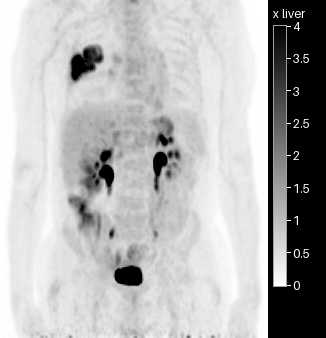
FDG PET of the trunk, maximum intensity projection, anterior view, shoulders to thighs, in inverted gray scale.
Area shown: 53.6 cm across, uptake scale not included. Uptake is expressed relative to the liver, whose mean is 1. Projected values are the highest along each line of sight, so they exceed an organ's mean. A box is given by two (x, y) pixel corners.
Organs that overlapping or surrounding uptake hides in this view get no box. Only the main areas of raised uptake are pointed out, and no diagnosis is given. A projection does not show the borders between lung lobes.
Organs that stand out:
Liver: (60, 102)-(162, 190); projected value about 1.1 x the liver's mean
Stomach: (140, 114)-(177, 150); peak uptake 2.6 times the liver's mean
Left kidney: (149, 122)-(188, 185); peak above 4 times the liver's mean, the top of the scale
Right kidney: (80, 142)-(117, 195); peak above 4 times the liver's mean, the top of the scale
Urinary bladder: (113, 264)-(146, 285); peak above 4 times the liver's mean, the top of the scale
An area of increased uptake lies in the right lung field, in or next to the right middle lobe, covering (68, 45)-(104, 83); peak above 4 times the liver's mean, the top of the scale. There is a focus of increased uptake in the lower neck, near the midline (peak uptake 1.9 times the liver's mean), at (128, 0)-(138, 4). Focal uptake in the chest, right of the midline, at (113, 54)-(121, 63): peak uptake 1.6 times the liver's mean. There is a focus of increased uptake over the right middle lobe (peak uptake 1.6 times the liver's mean), at (107, 69)-(114, 75).
Further areas of uptake project over the abdomen or pelvis at (69, 197)-(95, 228), (83, 160)-(95, 175), (108, 227)-(115, 238), (97, 214)-(101, 235), (115, 254)-(121, 265) and (113, 267)-(120, 275); brightest of these: peak above 4 times the liver's mean, the top of the scale.